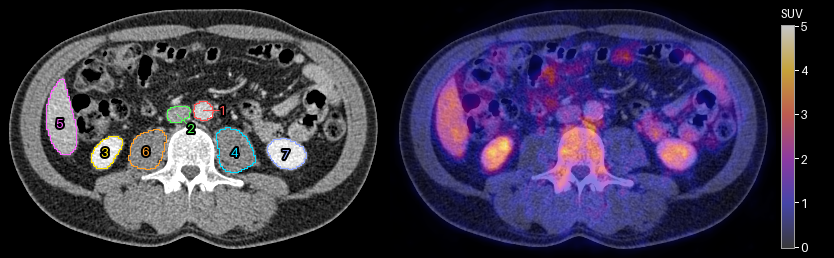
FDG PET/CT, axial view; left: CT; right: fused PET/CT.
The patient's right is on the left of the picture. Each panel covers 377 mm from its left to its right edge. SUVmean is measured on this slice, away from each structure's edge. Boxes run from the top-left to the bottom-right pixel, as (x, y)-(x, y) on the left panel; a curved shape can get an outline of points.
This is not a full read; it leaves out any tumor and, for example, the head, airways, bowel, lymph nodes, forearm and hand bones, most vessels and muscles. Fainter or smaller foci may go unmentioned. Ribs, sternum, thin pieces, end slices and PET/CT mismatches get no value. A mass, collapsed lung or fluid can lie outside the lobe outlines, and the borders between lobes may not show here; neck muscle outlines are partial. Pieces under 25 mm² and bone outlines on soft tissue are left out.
Abdomen.
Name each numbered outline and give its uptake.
1: aorta, mean SUV 1.7
2: IVC, mean SUV 1.6
3: right kidney, mean SUV 3.4
4: left psoas muscle, mean SUV 0.9
5: liver, mean SUV 2.6
6: right psoas muscle, mean SUV 0.7
7: left kidney, mean SUV 2.8
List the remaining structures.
Left paraspinal muscles: (194, 187)-(270, 231); mean SUV 0.8
Right paraspinal muscles: (108, 183)-(186, 231); mean SUV 0.8
Vertebra: (142, 127)-(242, 192); mean SUV 2.6